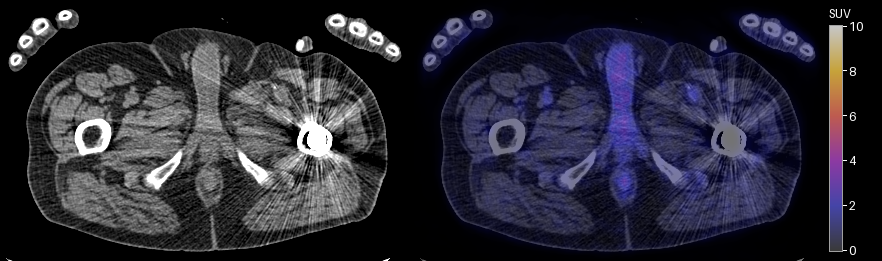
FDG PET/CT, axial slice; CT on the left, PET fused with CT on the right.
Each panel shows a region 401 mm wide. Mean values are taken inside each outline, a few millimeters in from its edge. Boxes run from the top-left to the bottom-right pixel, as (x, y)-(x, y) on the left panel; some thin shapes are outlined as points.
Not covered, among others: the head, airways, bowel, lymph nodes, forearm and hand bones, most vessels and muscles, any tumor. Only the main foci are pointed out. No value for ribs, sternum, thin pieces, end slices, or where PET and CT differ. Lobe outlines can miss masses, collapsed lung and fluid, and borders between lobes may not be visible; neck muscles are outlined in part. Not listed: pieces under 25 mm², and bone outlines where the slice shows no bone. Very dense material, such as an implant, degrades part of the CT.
Pelvis.
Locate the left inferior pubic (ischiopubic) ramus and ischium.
Outline (237, 149) (254, 165) (267, 172) (267, 179) (264, 182) (257, 181) (243, 167) (237, 156).
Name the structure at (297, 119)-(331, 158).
Left femur, SUVmean about 0.3.
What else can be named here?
Right inferior pubic (ischiopubic) ramus and ischium: outline (179, 151) (181, 157) (178, 164) (159, 187) (148, 184) (148, 174) (169, 162); SUVmean about 0.6
Right femur: (74, 118)-(110, 154); SUVmean about 0.5
Left gluteus maximus: (248, 175)-(352, 228); SUVmean about 0.8
Right gluteus maximus: (60, 174)-(175, 231); SUVmean about 0.6